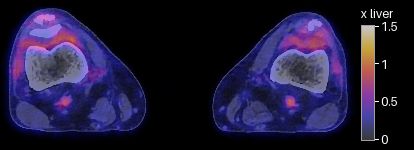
FDG PET/CT, axial slice; PET fused with CT.
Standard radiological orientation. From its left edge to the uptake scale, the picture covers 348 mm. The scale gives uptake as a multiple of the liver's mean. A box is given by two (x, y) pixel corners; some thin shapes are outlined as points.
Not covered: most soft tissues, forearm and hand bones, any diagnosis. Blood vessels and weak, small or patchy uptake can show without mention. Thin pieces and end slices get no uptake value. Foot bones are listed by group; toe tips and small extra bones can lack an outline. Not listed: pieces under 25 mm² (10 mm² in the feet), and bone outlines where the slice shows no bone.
At or near the knees.
Anatomy and uptake:
- Left femur: (270, 49)-(329, 92); mean uptake 0.1 times the liver's
- Right femur: (25, 40)-(88, 89); mean uptake 0.1 times the liver's
- Left patella: (303, 18)-(322, 34)
- Right patella: (29, 14)-(62, 37); mean uptake 0.4 times the liver's
There is a focus of increased uptake in the right knee region, next to the right femur (peak uptake 1.0 times the liver's mean), at (56, 35)-(74, 43). A blood vessel, other physiologic uptake, inflammation or a lesion can look like this.